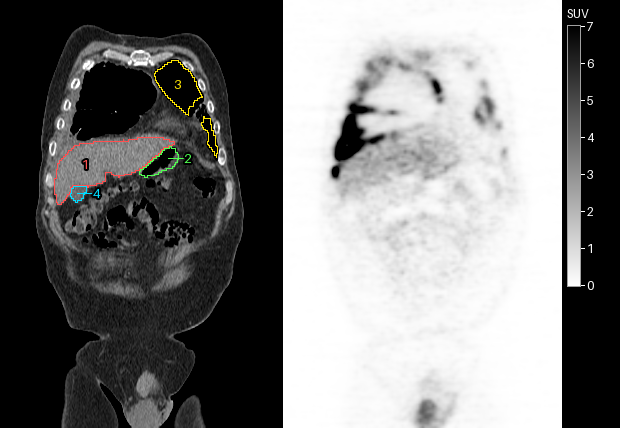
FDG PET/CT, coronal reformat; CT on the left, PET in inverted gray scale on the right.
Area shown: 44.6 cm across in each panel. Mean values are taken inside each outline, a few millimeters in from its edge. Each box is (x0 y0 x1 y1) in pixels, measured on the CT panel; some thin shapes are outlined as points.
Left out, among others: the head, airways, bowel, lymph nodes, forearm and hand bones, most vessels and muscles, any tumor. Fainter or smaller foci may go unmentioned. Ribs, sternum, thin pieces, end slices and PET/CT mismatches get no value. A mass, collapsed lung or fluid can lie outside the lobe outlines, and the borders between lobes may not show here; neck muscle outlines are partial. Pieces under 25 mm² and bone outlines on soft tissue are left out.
The plane lies in the front part of the trunk.
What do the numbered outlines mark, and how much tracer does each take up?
1: liver, mean SUV 2.2
2: stomach with its contents, mean SUV 1.7, below the liver
3: upper lobe of the left lung, mean SUV 0.4, well below the liver
4: gallbladder, mean SUV 1.4, below the liver
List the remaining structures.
Sternum: (128 51 150 65)
Right ribs: (83 62 92 68) and (71 79 78 87) and (63 99 70 110) and (57 118 63 129) and (49 143 55 153) and (45 173 50 181)
Left ribs: (183 62 192 70) and (198 79 204 89) and (208 101 213 112) and (214 122 219 132) and (218 148 225 162)
Increased uptake in the chest, right of the midline, next to the liver covers (48 79 101 177) (peak above the display maximum of SUV 7). There is a focus of increased uptake in the left lung field, in or next to the upper lobe of the left lung (peak above the display maximum of SUV 7), at (146 77 159 102). A focus of increased uptake lies in the chest, left of the midline, next to the upper lobe of the left lung, at (191 109 200 123); SUV up to 4.8 here. Focal uptake in the chest, left of the midline, next to the upper lobe of the left lung and a left rib, at (200 98 208 115): SUV up to 4.7 here. There is a focus of increased uptake in the region below the hip bones, near the midline (SUV up to 4.4 here), at (137 405 147 418). A focus of increased uptake lies in the right lung field, at (105 111 112 114); SUV up to 4.3 here.